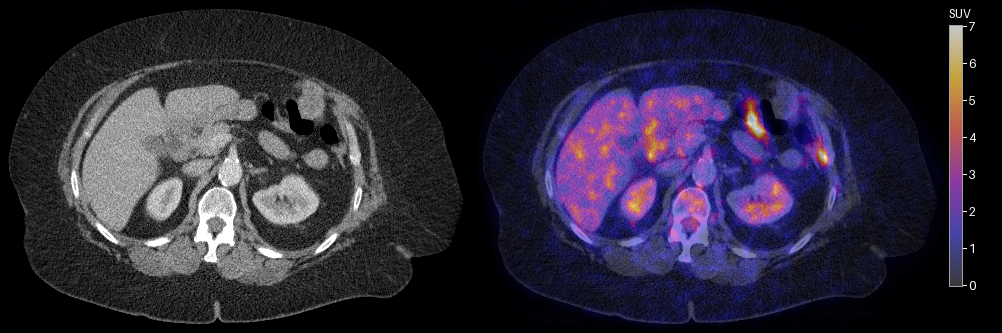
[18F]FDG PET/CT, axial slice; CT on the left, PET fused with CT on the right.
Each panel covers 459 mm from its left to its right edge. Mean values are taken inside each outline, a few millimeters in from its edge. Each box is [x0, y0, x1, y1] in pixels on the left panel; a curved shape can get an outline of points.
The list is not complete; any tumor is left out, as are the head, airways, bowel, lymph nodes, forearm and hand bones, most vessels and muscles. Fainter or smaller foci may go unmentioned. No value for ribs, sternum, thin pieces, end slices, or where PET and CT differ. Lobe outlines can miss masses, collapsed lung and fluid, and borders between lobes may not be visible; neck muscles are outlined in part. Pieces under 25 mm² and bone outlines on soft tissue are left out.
Abdomen.
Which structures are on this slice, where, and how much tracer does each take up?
| Structure | Location | Uptake |
|---|---|---|
| left adrenal | [249, 167, 266, 175] | - |
| gallbladder | [144, 137, 163, 155] | - |
| left kidney | [252, 176, 318, 224] | mean SUV 2.9 |
| right kidney | [147, 179, 181, 220] | mean SUV 3.9 |
| liver | [82, 85, 238, 230] | mean SUV 2.8 |
| pancreas | [193, 122, 232, 155] | mean SUV 2.3 |
| stomach with its contents | [190, 101, 257, 124] | mean SUV 2.2; in or next to it: SUV up to 5.5 here |
| aorta | [218, 161, 241, 184] | mean SUV 1.7 |
| IVC | [182, 159, 209, 175] | mean SUV 1.6 |
| portal or splenic vein | [210, 134, 232, 147] | - |
| left paraspinal muscles | [219, 242, 283, 283] | mean SUV 0.9 |
| right paraspinal muscles | [135, 239, 203, 273] | mean SUV 0.8 |
| vertebrae (parts of two levels) | [195, 188, 235, 244] and [201, 231, 226, 261] | mean SUV 3.0 |
| right ribs | [72, 171, 78, 196] and [98, 224, 117, 243] and [147, 239, 169, 246] | - |
| left ribs | [353, 190, 360, 209] and [315, 234, 335, 253] and [258, 248, 280, 257] | - |
On PET there is increased uptake at [155, 198, 166, 211], in or next to the right kidney (SUV up to 5.9 here).
There is increased uptake outside the named organs at [272, 104, 290, 137] (peak above the display maximum of SUV 7). Uptake is also increased at [344, 149, 352, 163] and [174, 141, 183, 158] (brightest of these: peak above the display maximum of SUV 7).